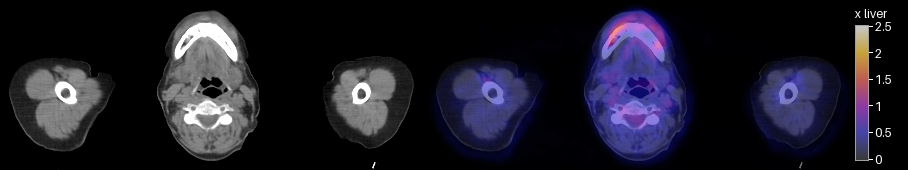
18F-FDG PET/CT, transverse slice; left: CT; right: fused PET/CT.
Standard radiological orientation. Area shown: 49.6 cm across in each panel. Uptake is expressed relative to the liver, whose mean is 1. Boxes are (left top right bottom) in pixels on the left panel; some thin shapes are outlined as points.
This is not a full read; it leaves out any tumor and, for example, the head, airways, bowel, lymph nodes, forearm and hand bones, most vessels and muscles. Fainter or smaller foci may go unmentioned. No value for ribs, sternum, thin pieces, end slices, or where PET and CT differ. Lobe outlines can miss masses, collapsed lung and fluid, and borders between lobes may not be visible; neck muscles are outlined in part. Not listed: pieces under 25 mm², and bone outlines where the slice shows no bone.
Level of the middle cervical spine.
Left humerus (352 83 370 103): mean uptake 0.4 times the liver's. Right humerus, (55 82 75 103), mean uptake 0.4 times the liver's. Cervical vertebrae (parts of two levels): (183 100 231 124) and (220 115 230 119) and (213 119 230 127).